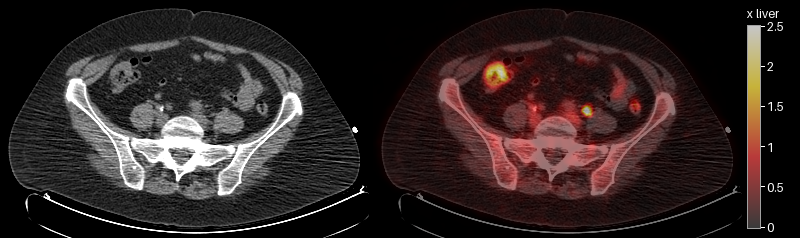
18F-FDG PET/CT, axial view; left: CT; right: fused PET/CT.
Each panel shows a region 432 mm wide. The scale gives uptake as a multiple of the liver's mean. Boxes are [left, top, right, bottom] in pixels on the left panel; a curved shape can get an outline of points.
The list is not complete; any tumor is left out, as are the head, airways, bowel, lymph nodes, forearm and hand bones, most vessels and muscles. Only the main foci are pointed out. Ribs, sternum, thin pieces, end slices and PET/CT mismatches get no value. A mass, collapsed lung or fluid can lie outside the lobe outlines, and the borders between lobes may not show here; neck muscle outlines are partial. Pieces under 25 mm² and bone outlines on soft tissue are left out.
Pelvic level.
| Structure | Location | Uptake |
|---|---|---|
| left iliac artery | [192, 101, 202, 110] | - |
| right iliac artery | [155, 104, 163, 113] | - |
| left iliac vein | [191, 108, 208, 127] | - |
| right iliac vein | [156, 113, 166, 125] | - |
| left deep back muscles | [183, 175, 213, 198] | mean uptake 0.3 times the liver's |
| right deep back muscles | [146, 170, 173, 193] | mean uptake 0.3 times the liver's |
| left gluteus maximus | [247, 172, 266, 184] | - |
| right gluteus maximus | [88, 155, 117, 179] | - |
| left gluteus medius | outline 294,118 298,120 297,128 282,150 259,172 246,174 247,165 257,151 | mean uptake 0.2 times the liver's |
| right gluteus medius | outline 70,105 76,107 106,137 116,153 115,165 106,161 75,129 68,111 | mean uptake 0.3 times the liver's |
| left psoas | [213, 111, 241, 132] | mean uptake 0.2 times the liver's |
| left iliacus | [240, 129, 265, 142] | - |
| right psoas | [131, 104, 154, 128] | mean uptake 0.3 times the liver's |
| right iliacus | [101, 115, 126, 133] | - |
| left ilium | outline 288,93 297,96 300,114 296,114 249,156 242,168 240,182 229,193 219,194 220,172 231,163 238,146 257,140 270,129 | mean uptake 0.5 times the liver's |
| right ilium | outline 77,78 85,85 87,101 100,120 110,130 128,138 131,154 143,170 141,189 125,183 120,172 118,154 110,138 94,120 68,100 66,93 69,82 | mean uptake 0.6 times the liver's |
| sacrum | [132, 134, 234, 180] | mean uptake 0.6 times the liver's |
| vertebra | [164, 116, 202, 133] | - |
There is increased uptake outside the named organs at [122, 67, 131, 77] and [210, 107, 216, 113] (brightest of these: peak over 2.5 x liver, where the scale ends).